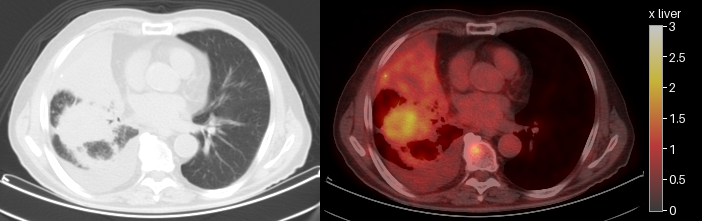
[18F]FDG PET/CT, axial slice (lung window); left: CT; right: fused PET/CT.
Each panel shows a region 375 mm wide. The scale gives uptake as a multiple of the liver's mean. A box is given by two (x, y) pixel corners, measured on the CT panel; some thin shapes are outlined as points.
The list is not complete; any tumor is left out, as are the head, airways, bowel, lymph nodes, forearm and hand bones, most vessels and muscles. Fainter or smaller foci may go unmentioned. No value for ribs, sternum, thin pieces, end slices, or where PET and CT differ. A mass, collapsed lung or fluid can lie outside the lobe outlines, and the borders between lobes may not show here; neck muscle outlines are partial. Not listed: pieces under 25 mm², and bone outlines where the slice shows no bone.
Thoracic level.
| Structure | Location | Uptake |
|---|---|---|
| left lower lobe | (181, 99)-(269, 188) and (193, 116)-(208, 124) | mean uptake 0.2 times the liver's |
| right lower lobe | (52, 135)-(66, 158) and (59, 93)-(64, 103) | - |
| left upper lobe | (177, 29)-(268, 118) | mean uptake 0.2 times the liver's |
| left atrium | (134, 93)-(182, 124) | mean uptake 0.8 times the liver's |
| right atrium | (125, 55)-(144, 86) | mean uptake 0.8 times the liver's |
| right ventricle | (162, 47)-(194, 75) | mean uptake 0.7 times the liver's |
| aorta | (145, 62)-(174, 89) and (173, 134)-(197, 157) | mean uptake 0.8 times the liver's |
| left deep back muscles | (162, 189)-(188, 202) | - |
| right deep back muscles | (125, 188)-(152, 202) | mean uptake 0.4 times the liver's |
| left scapula | (265, 135)-(293, 167) | - |
| right scapula | (26, 137)-(41, 155) | - |
| sternum | (142, 22)-(172, 34) | - |
| vertebra | (145, 141)-(172, 171) and (142, 179)-(179, 193) | mean uptake 1.0 times the liver's |
| right ribs | (54, 37)-(80, 67) and (40, 96)-(47, 129) and outline (46, 151) (52, 155) (63, 172) (88, 196) (75, 192) (64, 183) (54, 170) and (136, 172)-(144, 184) | - |
| left ribs | (255, 53)-(272, 92) and (257, 125)-(273, 161) and (202, 185)-(238, 197) | - |
Focal uptake in the chest, right of the midline, at (59, 105)-(103, 140): peak uptake 2.2 times the liver's mean.